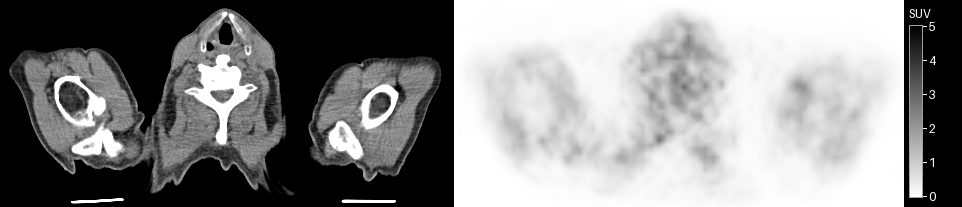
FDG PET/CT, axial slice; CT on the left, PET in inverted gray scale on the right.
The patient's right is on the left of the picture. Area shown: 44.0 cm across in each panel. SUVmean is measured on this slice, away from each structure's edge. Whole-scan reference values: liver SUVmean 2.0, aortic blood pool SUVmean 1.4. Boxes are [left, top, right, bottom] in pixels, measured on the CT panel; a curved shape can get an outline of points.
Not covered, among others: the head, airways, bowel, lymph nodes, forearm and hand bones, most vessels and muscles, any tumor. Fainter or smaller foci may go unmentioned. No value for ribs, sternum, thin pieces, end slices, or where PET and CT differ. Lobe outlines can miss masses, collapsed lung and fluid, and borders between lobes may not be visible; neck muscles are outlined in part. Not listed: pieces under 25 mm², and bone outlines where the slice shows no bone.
Lower neck.
| Structure | Location | Uptake |
|---|---|---|
| left paraspinal muscles (part) | [229, 106, 251, 137] | mean SUV 1.1 |
| right paraspinal muscles (part) | [187, 106, 214, 134] | mean SUV 1.3 |
| right clavicle | [103, 129, 121, 155] | - |
| left humerus | [360, 84, 397, 129] | mean SUV 0.9 |
| right humerus | [54, 75, 105, 130] | mean SUV 0.5 |
| left scapula | [330, 122, 361, 158] | mean SUV 0.8 |
| right scapula | [73, 118, 106, 154] | mean SUV 0.9 |
| cervical vertebrae (parts of two levels) | [198, 55, 239, 79] and outline 203,77 209,83 226,83 239,77 238,86 253,85 256,88 229,109 223,142 217,139 220,130 218,112 186,91 203,89 | mean SUV 1.6 |